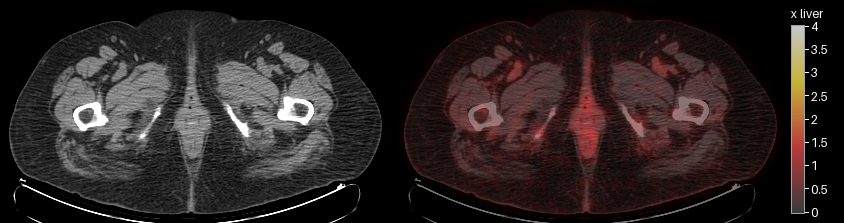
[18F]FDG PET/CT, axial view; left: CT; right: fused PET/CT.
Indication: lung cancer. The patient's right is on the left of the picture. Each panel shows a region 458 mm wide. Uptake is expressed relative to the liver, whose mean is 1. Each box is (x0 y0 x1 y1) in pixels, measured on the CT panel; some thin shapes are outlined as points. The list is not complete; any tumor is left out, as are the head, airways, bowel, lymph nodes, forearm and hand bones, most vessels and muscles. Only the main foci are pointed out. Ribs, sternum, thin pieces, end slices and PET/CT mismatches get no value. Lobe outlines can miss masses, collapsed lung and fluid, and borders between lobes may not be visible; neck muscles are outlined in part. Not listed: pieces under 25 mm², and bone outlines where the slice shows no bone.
Pelvic level.
Left gluteus maximus, (253 132 327 176), mean uptake 0.2 times the liver's. Right gluteus maximus (60 142 135 179): mean uptake 0.3 times the liver's. Left inferior pubic (ischiopubic) ramus and ischium at outline 223,103 226,103 236,118 246,125 249,131 248,136 245,136 237,127 224,108. Right inferior pubic (ischiopubic) ramus: (153 108 160 118). Left femur, (278 97 313 124), mean uptake 0.4 times the liver's. Right femur, (73 102 107 130), mean uptake 0.5 times the liver's.